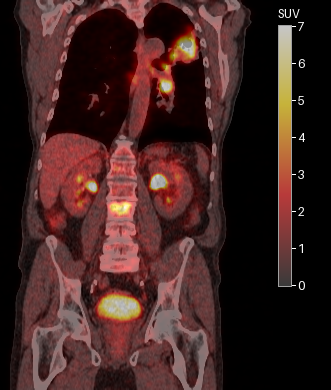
18F-FDG PET/CT, coronal reformat; fused image.
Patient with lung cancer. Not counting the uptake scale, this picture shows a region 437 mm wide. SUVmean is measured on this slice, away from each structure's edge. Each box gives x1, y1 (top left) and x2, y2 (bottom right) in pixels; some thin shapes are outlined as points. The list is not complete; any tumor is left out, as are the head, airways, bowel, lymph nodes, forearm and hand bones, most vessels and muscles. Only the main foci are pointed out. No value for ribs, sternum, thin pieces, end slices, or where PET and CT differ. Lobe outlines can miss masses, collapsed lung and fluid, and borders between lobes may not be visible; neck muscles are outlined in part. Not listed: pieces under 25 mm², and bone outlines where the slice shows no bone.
The plane lies in the back part of the trunk.
[{"structure": "left adrenal gland", "location": "x1=144 y1=156 x2=147 y2=158"}, {"structure": "urinary bladder", "location": "x1=97 y1=298 x2=139 y2=321", "uptake": "peak over SUV 7, where the scale ends"}, {"structure": "left kidney", "location": "x1=148 y1=161 x2=191 y2=218", "uptake": "SUVmean about 1.6, similar to the liver"}, {"structure": "right kidney", "location": "x1=60 y1=156 x2=100 y2=216", "uptake": "SUVmean about 1.9, similar to the liver"}, {"structure": "liver", "location": "x1=39 y1=133 x2=99 y2=207", "uptake": "SUVmean about 1.7"}, {"structure": "left lower lobe", "location": "x1=138 y1=79 x2=210 y2=149 and x1=150 y1=79 x2=155 y2=100", "uptake": "SUVmean about 0.2, well below the liver"}, {"structure": "right lower lobe", "location": "x1=46 y1=60 x2=136 y2=147", "uptake": "SUVmean about 0.5, well below the liver"}, {"structure": "left upper lobe", "location": "x1=144 y1=4 x2=193 y2=50 and x1=172 y1=56 x2=202 y2=80 and x1=153 y1=52 x2=168 y2=68", "uptake": "SUVmean about 0.3, well below the liver"}, {"structure": "right upper lobe", "location": "x1=60 y1=9 x2=136 y2=81", "uptake": "SUVmean about 0.4, well below the liver"}, {"structure": "spleen", "location": "x1=195 y1=144 x2=207 y2=177", "uptake": "SUVmean about 1.0, below the liver"}, {"structure": "stomach", "location": "x1=147 y1=146 x2=166 y2=155"}, {"structure": "aorta", "location": "x1=128 y1=73 x2=150 y2=138 and x1=144 y1=39 x2=163 y2=59", "uptake": "SUVmean about 1.4, below the liver"}, {"structure": "portal and splenic vein", "location": "x1=177 y1=157 x2=180 y2=160"}, {"structure": "pulmonary artery", "location": "x1=159 y1=71 x2=174 y2=93", "uptake": "no mean, as the focus overlaps it"}, {"structure": "left gluteus medius", "location": "x1=187 y1=249 x2=211 y2=323", "uptake": "SUVmean about 0.8"}, {"structure": "right gluteus medius", "location": "x1=23 y1=244 x2=50 y2=329", "uptake": "SUVmean about 0.8"}, {"structure": "left gluteus minimus", "location": "x1=179 y1=277 x2=194 y2=325", "uptake": "SUVmean about 0.8"}, {"structure": "right gluteus minimus", "location": "outline 53,276 56,277 59,285 57,310 50,320 39,323 51,303", "uptake": "SUVmean about 0.8"}, {"structure": "left psoas", "location": "x1=137 y1=178 x2=158 y2=248", "uptake": "SUVmean about 0.9"}, {"structure": "left iliopsoas", "location": "x1=156 y1=249 x2=180 y2=280", "uptake": "SUVmean about 0.8"}, {"structure": "right psoas", "location": "x1=81 y1=182 x2=105 y2=252", "uptake": "SUVmean about 0.9"}, {"structure": "right iliopsoas", "location": "x1=56 y1=244 x2=82 y2=276", "uptake": "SUVmean about 0.8"}, {"structure": "left ilium and acetabulum", "location": "outline 186,236 191,238 194,243 180,279 177,302 180,318 177,320 176,318 165,318 159,321 156,329 160,340 157,342 156,340 145,342 146,330 157,303 158,285 163,281 168,281 178,273 183,260 180,246", "uptake": "SUVmean about 0.8"}, {"structure": "left ischium", "location": "x1=129 y1=351 x2=138 y2=365"}, {"structure": "right ilium, acetabulum and ischium", "location": "outline 49,234 52,234 56,240 55,254 56,255 56,260 59,264 59,267 61,268 61,271 66,276 73,277 74,279 77,279 79,281 78,301 79,305 82,309 82,312 89,330 89,348 92,349 93,351 97,352 99,356 98,365 93,365 92,358 90,357 90,349 87,346 85,341 84,340 80,340 79,338 74,338 72,336 72,334 75,329 75,324 70,320 66,320 65,318 62,318 58,314 60,306 60,283 57,270 51,260 49,249 48,246 46,245 46,236 48,236", "uptake": "SUVmean about 0.8"}, {"structure": "sacrum", "location": "x1=100 y1=257 x2=138 y2=271", "uptake": "SUVmean about 1.9"}, {"structure": "left clavicle", "location": "x1=199 y1=0 x2=204 y2=1"}, {"structure": "right clavicle", "location": "x1=70 y1=0 x2=82 y2=5"}, {"structure": "left femur", "location": "x1=155 y1=315 x2=207 y2=389", "uptake": "SUVmean about 0.5"}, {"structure": "right femur", "location": "x1=32 y1=315 x2=77 y2=389", "uptake": "SUVmean about 0.5"}, {"structure": "right humerus", "location": "x1=36 y1=0 x2=53 y2=12", "uptake": "SUVmean about 0.5"}, {"structure": "left scapula", "location": "outline 201,4 213,17 221,15 219,42 221,50 226,56 227,64 227,83 223,96 217,32 208,21 200,16 199,7 and x1=225 y1=0 x2=238 y2=8", "uptake": "SUVmean about 0.9"}, {"structure": "right scapula", "location": "x1=41 y1=0 x2=72 y2=35", "uptake": "SUVmean about 0.9"}, {"structure": "vertebrae (parts of 9 levels)", "location": "x1=107 y1=0 x2=149 y2=14 and x1=129 y1=13 x2=144 y2=25 and x1=120 y1=135 x2=124 y2=138 and x1=112 y1=141 x2=133 y2=156 and x1=106 y1=159 x2=136 y2=177 and x1=106 y1=182 x2=136 y2=200 and x1=106 y1=201 x2=135 y2=218 and x1=104 y1=221 x2=135 y2=239 and x1=102 y1=242 x2=138 y2=258", "uptake": "SUVmean about 1.8 away from the focus"}, {"structure": "right ribs", "location": "x1=101 y1=2 x2=112 y2=6 and x1=76 y1=15 x2=85 y2=23 and x1=67 y1=26 x2=73 y2=35 and x1=64 y1=37 x2=69 y2=46 and x1=60 y1=52 x2=66 y2=63 and x1=55 y1=69 x2=61 y2=80 and x1=53 y1=90 x2=57 y2=100 and x1=48 y1=109 x2=52 y2=119 and x1=40 y1=133 x2=45 y2=143 and x1=37 y1=159 x2=40 y2=168 and x1=34 y1=189 x2=36 y2=198"}, {"structure": "left ribs", "location": "x1=183 y1=7 x2=191 y2=14 and x1=194 y1=24 x2=200 y2=31 and x1=200 y1=39 x2=205 y2=48 and x1=203 y1=58 x2=207 y2=66 and x1=205 y1=79 x2=209 y2=87 and x1=206 y1=97 x2=209 y2=108 and x1=208 y1=118 x2=211 y2=130 and x1=212 y1=142 x2=215 y2=155 and x1=210 y1=171 x2=213 y2=179 and x1=208 y1=202 x2=210 y2=207"}]
Increased uptake in or close to the left kidney lies at x1=150 y1=174 x2=166 y2=188; peak over SUV 7, where the scale ends. On PET there is increased uptake at x1=77 y1=176 x2=80 y2=181 and x1=86 y1=182 x2=96 y2=192, in or next to the right kidney (brightest of these: peak over SUV 7, where the scale ends).
An area of increased uptake lies in the chest, left of the midline, next to the left upper lobe, covering x1=161 y1=28 x2=196 y2=72; peak over SUV 7, where the scale ends. Focal uptake at the edge of the pulmonary artery, at x1=158 y1=79 x2=171 y2=93: peak over SUV 7, where the scale ends. There is a focus of increased uptake in the spine (peak SUV 6.5 in this picture), at x1=111 y1=202 x2=129 y2=215. A focus of increased uptake lies in the chest, left of the midline, at x1=152 y1=69 x2=154 y2=74; peak SUV 3.4 in this picture. Focal uptake in the chest, near the midline, next to the right lower lobe and the aorta, at x1=129 y1=75 x2=137 y2=83: peak SUV 3.3 in this picture.